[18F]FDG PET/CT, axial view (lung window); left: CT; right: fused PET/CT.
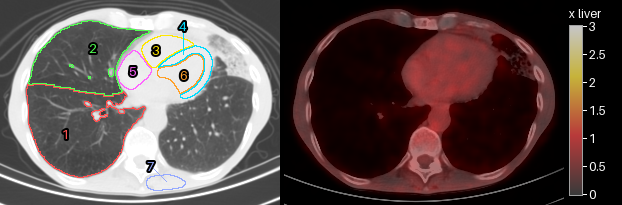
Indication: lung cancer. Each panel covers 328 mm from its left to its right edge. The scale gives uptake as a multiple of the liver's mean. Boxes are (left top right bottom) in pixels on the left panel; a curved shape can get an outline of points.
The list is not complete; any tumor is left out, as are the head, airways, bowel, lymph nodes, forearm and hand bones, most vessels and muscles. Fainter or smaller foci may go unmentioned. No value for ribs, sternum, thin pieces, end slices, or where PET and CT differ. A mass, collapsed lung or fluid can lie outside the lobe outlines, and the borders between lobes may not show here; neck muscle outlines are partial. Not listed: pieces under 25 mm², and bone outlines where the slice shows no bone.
Chest.
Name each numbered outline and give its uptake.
1: lower lobe of the right lung, about 0.2 x liver
2: middle lobe of the right lung, about 0.1 x liver
3: right ventricle, about 0.7 x liver
4: heart muscle
5: right atrium, about 0.8 x liver
6: left ventricle, about 0.7 x liver
7: left paraspinal muscles, about 0.5 x liver
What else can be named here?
Lower lobe of the left lung: (159 75 252 172); about 0.2 x liver
Upper lobe of the left lung: (210 57 226 77)
Left atrium: (133 78 178 102); about 0.8 x liver
Aorta: (143 108 165 132); about 0.8 x liver
Right paraspinal muscles: (97 173 136 190); about 0.4 x liver
Sternum: (127 18 156 29)
Vertebrae (parts of two levels): (126 127 156 166) and (125 165 157 181)
Right ribs: (34 34 49 51) and (21 72 28 90) and (22 103 26 121) and (27 135 36 156) and (116 153 125 165) and (60 174 84 183)
Left ribs: (233 40 247 53) and (250 67 259 82) and (253 94 257 110) and (242 124 251 147) and (157 155 163 162) and (191 169 219 179)